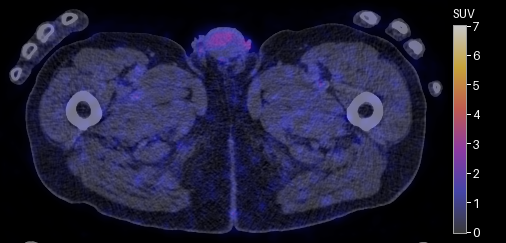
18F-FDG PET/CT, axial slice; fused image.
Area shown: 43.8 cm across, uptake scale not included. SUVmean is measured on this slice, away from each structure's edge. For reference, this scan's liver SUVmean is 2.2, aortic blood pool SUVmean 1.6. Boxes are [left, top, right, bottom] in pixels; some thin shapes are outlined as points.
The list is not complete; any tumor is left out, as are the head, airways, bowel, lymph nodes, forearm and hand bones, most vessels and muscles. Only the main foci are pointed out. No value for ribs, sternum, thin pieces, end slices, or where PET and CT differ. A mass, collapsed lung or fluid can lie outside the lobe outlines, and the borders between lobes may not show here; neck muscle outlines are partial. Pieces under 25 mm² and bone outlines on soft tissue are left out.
Upper thighs.
Structures:
Left gluteus maximus: [284, 143, 381, 207]; SUVmean 0.5
Right gluteus maximus: [73, 142, 183, 208]; SUVmean 0.5
Left femur: [347, 92, 383, 130]; SUVmean 0.5
Right femur: [66, 91, 101, 129]; SUVmean 0.5